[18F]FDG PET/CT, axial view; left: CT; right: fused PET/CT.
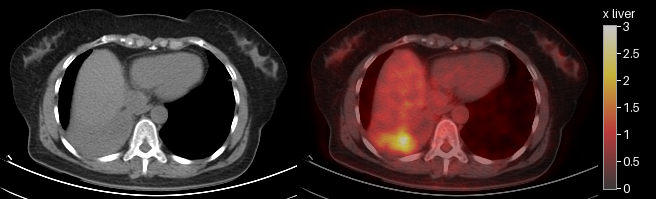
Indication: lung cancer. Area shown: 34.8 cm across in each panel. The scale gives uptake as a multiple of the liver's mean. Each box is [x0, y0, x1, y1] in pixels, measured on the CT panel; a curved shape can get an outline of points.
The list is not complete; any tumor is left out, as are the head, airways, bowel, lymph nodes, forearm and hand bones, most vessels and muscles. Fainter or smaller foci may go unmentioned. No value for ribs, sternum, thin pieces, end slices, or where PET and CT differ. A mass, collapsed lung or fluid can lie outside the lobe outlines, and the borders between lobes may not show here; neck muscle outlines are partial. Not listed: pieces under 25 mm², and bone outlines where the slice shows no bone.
Lower chest and upper abdomen.
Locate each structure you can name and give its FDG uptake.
Liver, [76, 50, 124, 127], here 1.0 times the whole liver's mean. The lower lobe of the left lung is at [159, 77, 234, 159], about 0.3 x liver. The lower lobe of the right lung is at [58, 76, 70, 114]. Middle lobe of the right lung at outline 89,50 91,52 85,56 76,68 71,90 70,77 68,75 65,76 66,70 77,56 and outline 65,113 68,113 69,126 73,123 76,126 83,128 83,130 76,131 71,134 70,137 69,129 63,127 60,118 60,115 and [80, 148, 98, 153]. The upper lobe of the left lung is at [206, 51, 229, 78]. The heart muscle is at [158, 55, 203, 99]. Left ventricle at [183, 59, 198, 79]. The right ventricle is at [131, 52, 188, 87], about 0.6 x liver. The aorta is at [150, 105, 167, 123], about 0.8 x liver. The IVC is at [124, 92, 146, 108], about 0.9 x liver. Left paraspinal muscles [148, 160, 188, 176]: about 0.4 x liver. The right paraspinal muscles are at [105, 158, 141, 173], about 0.5 x liver. The vertebrae (parts of two levels) are at [124, 120, 166, 162] and [143, 159, 147, 171], about 0.9 x liver. The right ribs are at [93, 38, 104, 45] and [63, 55, 74, 68] and [55, 79, 60, 93] and [55, 107, 58, 122] and [62, 139, 78, 156] and [99, 154, 119, 161]. Left ribs at [227, 66, 235, 79] and [234, 90, 239, 103] and [231, 117, 236, 131] and [209, 147, 224, 160] and [172, 156, 192, 163].
Focal uptake in the lower chest or upper abdomen, right of the midline, at [87, 134, 108, 152]: up to 2.8 x liver.